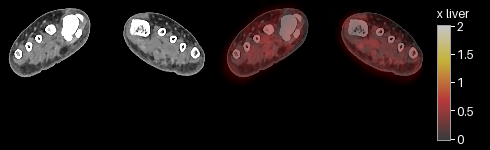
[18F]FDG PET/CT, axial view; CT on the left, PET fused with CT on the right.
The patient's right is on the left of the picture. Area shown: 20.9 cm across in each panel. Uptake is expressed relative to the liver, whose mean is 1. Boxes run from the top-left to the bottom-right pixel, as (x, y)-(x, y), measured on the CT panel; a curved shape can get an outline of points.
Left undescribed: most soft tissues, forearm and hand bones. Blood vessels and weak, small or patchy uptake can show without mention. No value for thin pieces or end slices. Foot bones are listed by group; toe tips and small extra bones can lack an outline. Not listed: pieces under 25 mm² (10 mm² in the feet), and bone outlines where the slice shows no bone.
The slice passes through the ankles or feet.
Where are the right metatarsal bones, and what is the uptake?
At (44, 13)-(83, 39) and (15, 34)-(42, 58); mean uptake 0.2 times the liver's.
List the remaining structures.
Left metatarsal bones: (130, 19)-(149, 36) and (190, 48)-(199, 58) and (158, 28)-(166, 36) and (170, 36)-(177, 43) and (180, 42)-(186, 50); mean uptake 0.1 times the liver's